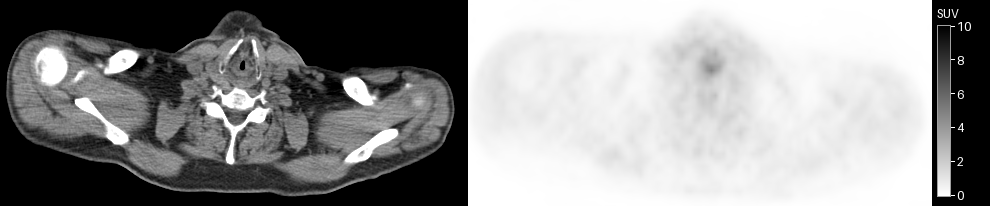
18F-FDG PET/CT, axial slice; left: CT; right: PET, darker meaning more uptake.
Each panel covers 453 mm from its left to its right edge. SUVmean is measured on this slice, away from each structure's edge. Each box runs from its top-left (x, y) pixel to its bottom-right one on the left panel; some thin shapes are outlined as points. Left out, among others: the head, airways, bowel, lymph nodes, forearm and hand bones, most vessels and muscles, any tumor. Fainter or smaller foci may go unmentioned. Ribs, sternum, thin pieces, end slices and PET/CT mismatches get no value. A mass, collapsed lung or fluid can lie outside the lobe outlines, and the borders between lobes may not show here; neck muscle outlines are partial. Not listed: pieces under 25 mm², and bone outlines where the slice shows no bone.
Lower neck.
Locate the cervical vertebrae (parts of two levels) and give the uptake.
At (211, 86) to (267, 108) and outline (203, 102) (216, 103) (222, 109) (223, 115) (227, 121) (233, 125) (233, 127) (230, 128) (236, 133) (234, 134) (233, 145) (231, 146) (231, 158) (233, 159) (231, 162) (226, 159) (232, 142) (231, 129) (224, 124) (224, 120) (219, 116) (208, 113) (206, 108) (201, 105) and (243, 108) to (268, 125) and (231, 125) to (242, 132); SUVmean 1.9.
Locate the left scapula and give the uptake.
Outline (385, 129) (395, 129) (399, 134) (376, 147) (364, 159) (353, 163) (344, 162) (350, 153) and (405, 84) to (415, 96); SUVmean 0.8.
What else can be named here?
Left clavicle: (343, 78) to (382, 106); SUVmean 0.7
Right deep back muscles (part): (191, 120) to (223, 153); SUVmean 1.0
Left humerus: (409, 90) to (423, 113)
Right clavicle: (93, 51) to (138, 73); SUVmean 0.6
Right humerus: (34, 47) to (69, 86); SUVmean 0.5
Right scapula: outline (83, 97) (88, 98) (105, 118) (123, 130) (128, 135) (128, 141) (117, 143) (110, 139) (103, 124) (76, 105) (75, 100) and (70, 64) to (96, 86); SUVmean 0.7
Left deep back muscles (part): (240, 125) to (274, 158); SUVmean 1.1
Focal uptake in the lower neck, near the midline, in front of the spine, at (233, 52) to (253, 78): peak SUV 4.8 in this picture.